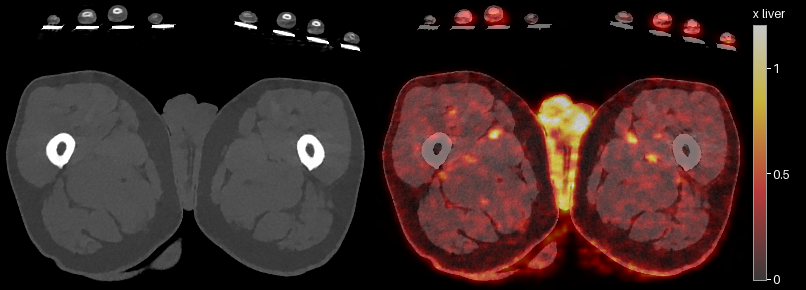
18F-FDG PET/CT, axial view (bone window); CT on the left, PET fused with CT on the right.
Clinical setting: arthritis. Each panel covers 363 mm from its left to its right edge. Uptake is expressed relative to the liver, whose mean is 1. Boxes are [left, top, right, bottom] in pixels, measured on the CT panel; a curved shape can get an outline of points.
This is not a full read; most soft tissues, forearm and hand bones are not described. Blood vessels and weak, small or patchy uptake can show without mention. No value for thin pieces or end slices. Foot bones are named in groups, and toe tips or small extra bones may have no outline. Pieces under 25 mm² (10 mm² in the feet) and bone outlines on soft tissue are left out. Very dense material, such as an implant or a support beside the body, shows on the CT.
The slice passes through the thighs.
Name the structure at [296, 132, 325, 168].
Left femur, mean uptake 0.1 times the liver's.
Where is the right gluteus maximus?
At [58, 229, 81, 245].
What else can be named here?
Right femur: [45, 131, 75, 167]; mean uptake 0.1 times the liver's
Left gluteus maximus: [298, 196, 326, 240]; mean uptake 0.2 times the liver's
There is a focus of increased uptake between the thighs (peak above 1.2 times the liver's mean, the top of the scale), at [162, 97, 213, 134].